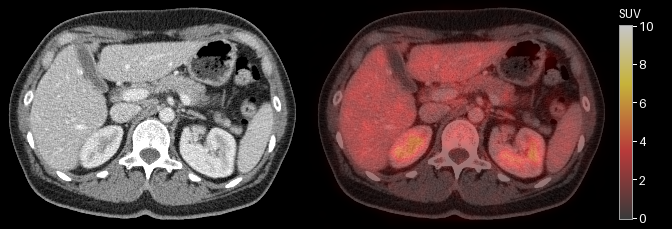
PET/CT with FDG, axial slice; left: CT; right: fused PET/CT.
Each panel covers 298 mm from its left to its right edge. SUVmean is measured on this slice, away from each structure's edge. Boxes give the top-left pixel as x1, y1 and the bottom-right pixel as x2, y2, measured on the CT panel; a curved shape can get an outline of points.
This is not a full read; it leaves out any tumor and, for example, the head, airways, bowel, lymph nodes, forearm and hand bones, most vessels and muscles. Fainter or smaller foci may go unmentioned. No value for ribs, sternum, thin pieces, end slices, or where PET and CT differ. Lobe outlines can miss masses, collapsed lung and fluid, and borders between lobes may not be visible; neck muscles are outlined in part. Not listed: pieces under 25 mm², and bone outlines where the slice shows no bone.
Abdominal level.
Anatomy and uptake:
- Left adrenal gland: x1=182 y1=110 x2=203 y2=118
- Gallbladder: x1=78 y1=47 x2=104 y2=89; SUVmean about 0.9, well below the liver
- Left kidney: x1=179 y1=127 x2=235 y2=176; SUVmean about 3.2, above the liver
- Right kidney: x1=81 y1=125 x2=123 y2=167; SUVmean about 4.0, above the liver
- Liver: x1=30 y1=45 x2=106 y2=170 and x1=96 y1=40 x2=206 y2=83 and x1=84 y1=44 x2=97 y2=53; SUVmean about 2.7
- Pancreas: x1=150 y1=74 x2=204 y2=104 and x1=213 y1=113 x2=241 y2=133; SUVmean about 2.0, below the liver
- Spleen: x1=238 y1=104 x2=272 y2=172; SUVmean about 2.1, below the liver
- Stomach: x1=187 y1=37 x2=235 y2=84; SUVmean about 0.8, well below the liver
- Aorta: x1=159 y1=107 x2=174 y2=121
- Inferior vena cava: x1=110 y1=104 x2=140 y2=121; SUVmean about 1.9, below the liver
- Portal and splenic vein: x1=121 y1=88 x2=147 y2=101 and x1=179 y1=94 x2=191 y2=104
- Left deep back muscles: x1=152 y1=171 x2=206 y2=203; SUVmean about 0.7
- Right deep back muscles: x1=82 y1=170 x2=143 y2=200; SUVmean about 0.7
- Vertebra: x1=119 y1=120 x2=181 y2=178; SUVmean about 2.7
- Right ribs: x1=24 y1=91 x2=32 y2=104 and x1=27 y1=133 x2=34 y2=147 and x1=58 y1=171 x2=69 y2=179 and x1=98 y1=171 x2=107 y2=176
- Left ribs: x1=273 y1=96 x2=280 y2=110 and x1=270 y1=136 x2=274 y2=150 and x1=190 y1=174 x2=200 y2=181 and x1=227 y1=177 x2=240 y2=187
On PET there is increased uptake at x1=218 y1=143 x2=228 y2=161, in or next to the left kidney (peak SUV 5.0 in this picture). Increased uptake in or close to the right kidney lies at x1=85 y1=135 x2=114 y2=157; peak SUV 5.1 in this picture.